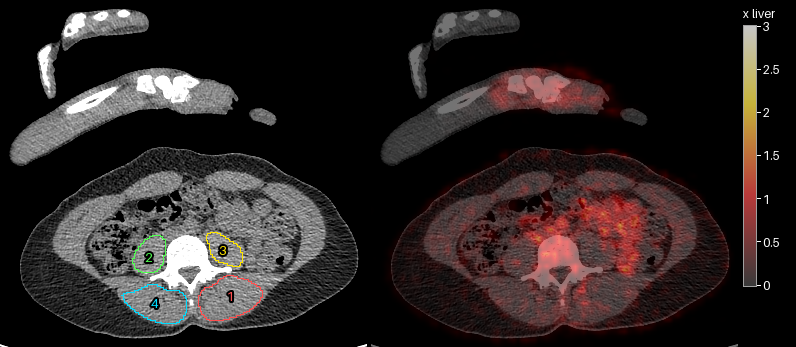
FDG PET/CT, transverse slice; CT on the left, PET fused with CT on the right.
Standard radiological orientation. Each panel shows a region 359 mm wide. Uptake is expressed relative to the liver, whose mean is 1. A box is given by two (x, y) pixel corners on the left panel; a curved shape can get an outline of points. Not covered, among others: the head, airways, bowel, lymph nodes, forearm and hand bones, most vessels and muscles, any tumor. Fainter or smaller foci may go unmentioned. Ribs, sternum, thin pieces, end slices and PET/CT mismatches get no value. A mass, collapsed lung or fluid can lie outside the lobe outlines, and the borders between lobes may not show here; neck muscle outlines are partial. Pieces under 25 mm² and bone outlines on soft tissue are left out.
The slice passes through the abdomen.
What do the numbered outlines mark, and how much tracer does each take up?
1: left deep back muscles, mean uptake 0.3 times the liver's
2: right psoas, mean uptake 0.2 times the liver's
3: left psoas, mean uptake 0.2 times the liver's
4: right deep back muscles, mean uptake 0.2 times the liver's
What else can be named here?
Vertebra: outline (183, 235) (196, 236) (202, 241) (210, 266) (228, 267) (229, 271) (215, 272) (211, 278) (198, 277) (191, 291) (179, 278) (175, 278) (169, 288) (162, 277) (152, 280) (150, 276) (167, 268) (169, 244); mean uptake 0.8 times the liver's